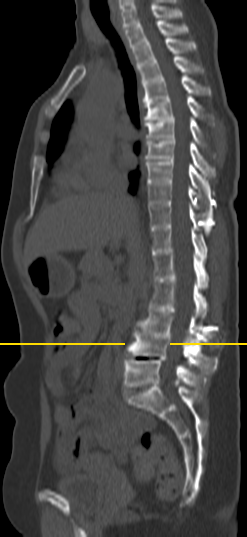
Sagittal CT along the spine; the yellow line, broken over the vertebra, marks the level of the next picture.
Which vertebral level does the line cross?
The line runs through the body of L4.
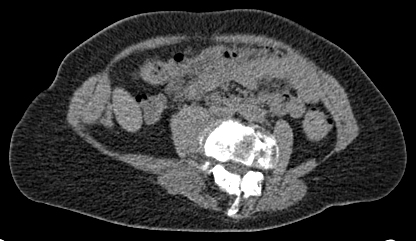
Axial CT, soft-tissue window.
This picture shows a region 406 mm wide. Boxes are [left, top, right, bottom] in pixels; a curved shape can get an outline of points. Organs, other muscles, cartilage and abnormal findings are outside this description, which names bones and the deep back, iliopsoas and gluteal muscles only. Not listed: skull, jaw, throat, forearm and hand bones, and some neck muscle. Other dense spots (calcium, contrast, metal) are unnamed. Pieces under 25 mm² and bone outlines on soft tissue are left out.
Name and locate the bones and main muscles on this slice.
[{"structure": "part of L3", "location": "[225, 179, 258, 195] and [259, 139, 277, 167] and [229, 201, 237, 214]"}, {"structure": "L4 vertebra", "location": "[205, 122, 264, 164] and [210, 165, 237, 187] and [242, 172, 261, 184]"}, {"structure": "left deep back muscles", "location": "[242, 181, 301, 215]"}, {"structure": "right deep back muscles", "location": "[159, 170, 223, 209]"}, {"structure": "left psoas", "location": "[275, 122, 291, 172]"}, {"structure": "right psoas", "location": "[170, 105, 203, 154]"}]